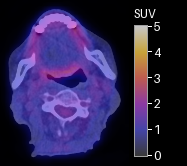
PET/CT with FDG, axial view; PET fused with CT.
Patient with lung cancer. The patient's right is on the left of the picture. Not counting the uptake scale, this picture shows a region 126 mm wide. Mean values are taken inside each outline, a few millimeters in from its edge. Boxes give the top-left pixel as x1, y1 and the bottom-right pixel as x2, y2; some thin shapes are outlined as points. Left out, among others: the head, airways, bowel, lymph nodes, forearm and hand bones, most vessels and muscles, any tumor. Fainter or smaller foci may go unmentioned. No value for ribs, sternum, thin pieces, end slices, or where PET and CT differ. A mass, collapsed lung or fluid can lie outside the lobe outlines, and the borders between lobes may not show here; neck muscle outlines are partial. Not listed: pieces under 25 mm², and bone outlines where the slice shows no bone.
Level of the upper cervical spine.
| Structure | Location | Uptake |
|---|---|---|
| cervical vertebra | x1=43 y1=90 x2=89 y2=127 | SUVmean 1.3 |